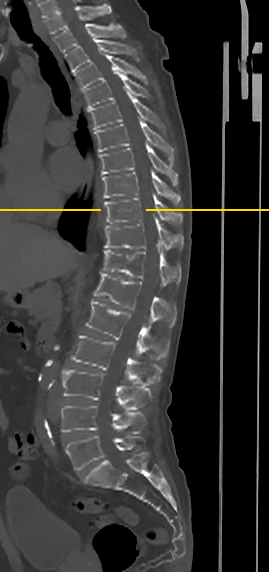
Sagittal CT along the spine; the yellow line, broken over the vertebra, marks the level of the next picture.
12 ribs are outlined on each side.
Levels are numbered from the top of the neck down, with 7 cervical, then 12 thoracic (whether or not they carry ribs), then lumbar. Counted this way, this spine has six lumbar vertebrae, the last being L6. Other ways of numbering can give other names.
The slice is at T10.
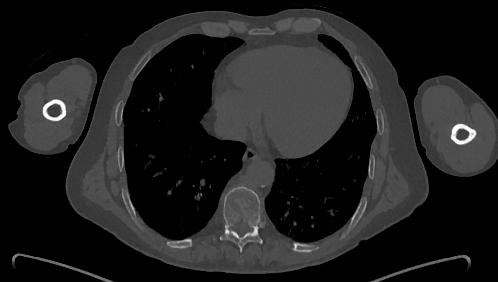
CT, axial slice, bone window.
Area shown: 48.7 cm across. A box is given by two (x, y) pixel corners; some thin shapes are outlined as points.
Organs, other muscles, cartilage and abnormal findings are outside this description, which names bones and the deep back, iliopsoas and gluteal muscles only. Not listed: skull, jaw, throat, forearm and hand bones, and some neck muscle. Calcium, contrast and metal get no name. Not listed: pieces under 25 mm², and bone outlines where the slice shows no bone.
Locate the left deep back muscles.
At (246, 246)-(294, 263).
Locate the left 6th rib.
At (355, 56)-(373, 88).
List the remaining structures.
Right 8th rib: (118, 146)-(123, 171)
Left 10th rib: (291, 243)-(319, 252)
Right 7th rib: (115, 101)-(123, 125)
Left 9th rib: (340, 198)-(366, 239)
Right 10th rib: (166, 239)-(192, 248)
Right humerus: (41, 99)-(66, 121)
T10 vertebra: (222, 186)-(260, 227) and (221, 231)-(261, 253)
Sternum: (251, 29)-(271, 34)
Right 9th rib: (123, 189)-(139, 225)
Left 7th rib: (377, 109)-(383, 134)
Left humerus: (451, 123)-(476, 145)
Right 6th rib: (130, 53)-(149, 80)
Left 8th rib: (369, 155)-(374, 179)
Right deep back muscles: (192, 243)-(236, 260)